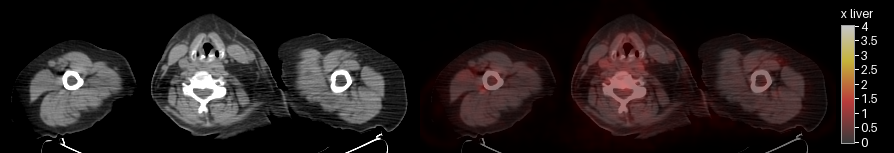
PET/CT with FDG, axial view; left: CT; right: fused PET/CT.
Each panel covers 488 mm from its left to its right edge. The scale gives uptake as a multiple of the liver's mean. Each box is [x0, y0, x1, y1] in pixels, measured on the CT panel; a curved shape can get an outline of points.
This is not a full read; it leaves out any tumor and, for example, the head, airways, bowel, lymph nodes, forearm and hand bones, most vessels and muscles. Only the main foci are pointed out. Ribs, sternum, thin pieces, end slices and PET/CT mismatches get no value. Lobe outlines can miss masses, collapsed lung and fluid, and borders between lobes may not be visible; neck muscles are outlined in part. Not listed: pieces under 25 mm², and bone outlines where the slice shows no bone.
The slice passes through the middle of the neck.
The left paraspinal muscles (part) are at [210, 102, 229, 117], about 0.4 x liver. Right paraspinal muscles (part) at [181, 101, 195, 114]. Left humerus [331, 70, 350, 92]: about 0.4 x liver. Right humerus [63, 71, 82, 89]: about 0.5 x liver. Cervical vertebrae (parts of two levels): [196, 72, 206, 76] and outline 209,75 214,80 221,78 224,92 205,104 206,111 199,112 201,103 193,96 184,94 182,84 188,86 191,83 189,79 195,77 203,80.